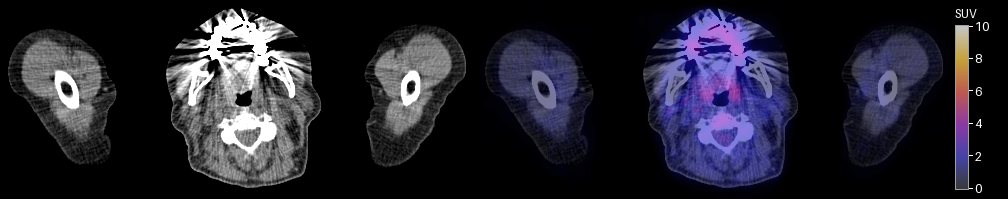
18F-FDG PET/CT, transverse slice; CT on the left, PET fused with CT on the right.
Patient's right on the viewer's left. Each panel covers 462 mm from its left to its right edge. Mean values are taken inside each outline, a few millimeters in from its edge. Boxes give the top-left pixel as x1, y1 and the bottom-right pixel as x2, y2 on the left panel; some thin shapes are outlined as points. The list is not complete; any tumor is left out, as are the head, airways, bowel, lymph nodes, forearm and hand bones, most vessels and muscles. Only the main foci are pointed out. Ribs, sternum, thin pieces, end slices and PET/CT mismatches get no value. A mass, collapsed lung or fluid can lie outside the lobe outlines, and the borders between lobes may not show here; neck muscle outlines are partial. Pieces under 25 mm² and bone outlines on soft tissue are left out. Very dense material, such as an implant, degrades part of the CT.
Level of the middle cervical spine.
Structures:
- Left humerus: x1=401 y1=70 x2=419 y2=105; SUVmean 0.7
- Right humerus: x1=55 y1=70 x2=78 y2=108; SUVmean 0.6
- Cervical vertebrae (parts of two levels): x1=219 y1=113 x2=275 y2=143 and x1=238 y1=141 x2=260 y2=152; SUVmean 3.1
A focus of increased uptake lies at the level of the middle of the neck, near the midline, in front of the spine, at x1=223 y1=79 x2=263 y2=100; peak SUV 4.3 in this picture. There is a focus of increased uptake at the level of the middle of the neck, over 4 cm in front of the spine, near the midline (peak SUV 3.9 in this picture), at x1=227 y1=25 x2=265 y2=55. There is a focus of increased uptake at the level of the middle of the neck, over 4 cm in front of the spine, right of the midline (peak SUV 3.8 in this picture), at x1=209 y1=41 x2=221 y2=52.